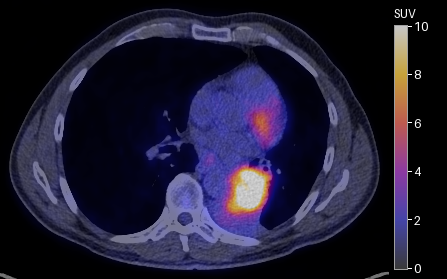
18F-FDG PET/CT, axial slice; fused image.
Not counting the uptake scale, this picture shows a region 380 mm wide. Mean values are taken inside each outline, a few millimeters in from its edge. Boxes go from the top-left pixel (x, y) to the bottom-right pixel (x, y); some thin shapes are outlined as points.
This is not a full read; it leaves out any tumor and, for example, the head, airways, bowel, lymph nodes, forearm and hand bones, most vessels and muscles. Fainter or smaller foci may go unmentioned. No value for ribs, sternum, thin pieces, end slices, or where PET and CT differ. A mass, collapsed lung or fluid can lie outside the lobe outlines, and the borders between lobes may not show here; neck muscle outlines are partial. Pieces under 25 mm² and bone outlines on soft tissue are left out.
The slice passes through the chest.
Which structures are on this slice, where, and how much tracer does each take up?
Left lower lobe at (261, 195) to (296, 229). Right lower lobe, (62, 115) to (195, 234), SUVmean 0.4. Right middle lobe, (67, 41) to (244, 139), SUVmean 0.3. Left upper lobe (256, 47) to (329, 208): SUVmean 0.4. Right upper lobe at (140, 38) to (229, 59). The myocardium is at (254, 107) to (281, 135), peak SUV 6.6 in this picture. Left atrium (200, 127) to (255, 160): SUVmean 1.6. Right atrium (188, 80) to (215, 122): SUVmean 1.5. Right ventricle (234, 67) to (280, 109): SUVmean 1.9. Aorta, (213, 93) to (243, 125) and (204, 172) to (235, 197), SUVmean 1.8. Left deep back muscles (190, 235) to (229, 257): SUVmean 0.7. The right deep back muscles are at (150, 233) to (181, 256), SUVmean 0.7. Left scapula at (316, 170) to (348, 211). The right scapula is at (33, 162) to (56, 202). The sternum is at (190, 24) to (231, 41). The vertebrae (parts of two levels) are at (152, 174) to (216, 242) and (180, 235) to (187, 250), SUVmean 1.4. Right ribs: (116, 29) to (140, 45) and (70, 70) to (86, 91) and (54, 115) to (62, 142) and (60, 178) to (76, 214) and outline (164, 208) (168, 210) (168, 218) (150, 238) (136, 242) (120, 242) (113, 239) (147, 229) (158, 220). Left ribs: (290, 52) to (316, 77) and (328, 104) to (336, 125) and (324, 147) to (332, 172) and (293, 192) to (316, 225) and outline (204, 209) (221, 229) (237, 237) (250, 238) (258, 242) (250, 245) (224, 242) (202, 221).
Increased uptake in the chest, left of the midline, next to the aorta covers (222, 164) to (273, 222) (peak above SUV 10, the top of the scale).